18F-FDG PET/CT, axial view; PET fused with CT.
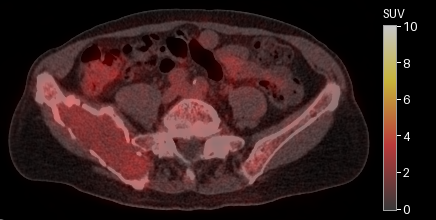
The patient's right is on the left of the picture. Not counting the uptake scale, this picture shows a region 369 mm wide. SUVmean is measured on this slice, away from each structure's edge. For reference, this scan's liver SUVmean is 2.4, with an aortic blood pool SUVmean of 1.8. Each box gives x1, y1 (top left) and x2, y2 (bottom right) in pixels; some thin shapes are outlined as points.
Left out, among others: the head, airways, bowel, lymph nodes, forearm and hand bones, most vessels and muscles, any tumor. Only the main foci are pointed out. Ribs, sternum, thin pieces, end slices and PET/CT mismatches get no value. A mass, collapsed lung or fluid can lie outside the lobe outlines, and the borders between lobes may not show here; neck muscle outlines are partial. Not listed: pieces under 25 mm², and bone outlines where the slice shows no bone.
Lower abdomen, at the iliac crests.
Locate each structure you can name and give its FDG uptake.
On this slice:
Left common iliac artery: x1=193 y1=77 x2=208 y2=90
Right iliac artery: x1=167 y1=69 x2=186 y2=85
Left common iliac vein: x1=178 y1=83 x2=204 y2=99; SUVmean 1.9, below the liver
Right common iliac vein: x1=161 y1=86 x2=177 y2=104
Left deep back muscles: x1=198 y1=163 x2=240 y2=193; SUVmean 0.8
Right deep back muscles: x1=152 y1=160 x2=183 y2=191; SUVmean 0.8
Left gluteus medius: outline 324,114 331,115 331,125 311,150 289,164 269,167 270,160 290,140; SUVmean 0.6
Right gluteus medius: outline 42,108 51,112 55,121 66,129 75,145 67,147 53,136 42,119; SUVmean 1.0
Left psoas: x1=227 y1=88 x2=264 y2=124; SUVmean 1.0
Left iliacus: outline 301,108 300,113 291,122 278,130 266,134 259,133 272,123
Right psoas: x1=116 y1=85 x2=158 y2=122; SUVmean 1.0
Left ilium: outline 327,82 338,85 337,105 319,114 311,124 284,142 249,184 239,169 249,158 256,142 294,122 315,101; SUVmean 1.6
Right ilium: outline 44,71 52,75 65,97 72,95 81,105 84,103 95,109 109,106 120,118 128,132 128,147 133,152 140,152 148,172 148,182 143,187 135,188 119,179 56,121 46,102 36,101 38,75; SUVmean 2.2
Sacrum: outline 170,123 176,128 194,126 212,129 219,135 234,135 243,140 243,145 226,153 204,153 208,137 175,136 172,138 175,150 189,162 187,164 168,150 155,153 133,144 133,138 138,135 158,132; SUVmean 1.5
Vertebra: x1=164 y1=100 x2=220 y2=130 and x1=159 y1=151 x2=172 y2=156 and x1=205 y1=152 x2=223 y2=158; SUVmean 2.1